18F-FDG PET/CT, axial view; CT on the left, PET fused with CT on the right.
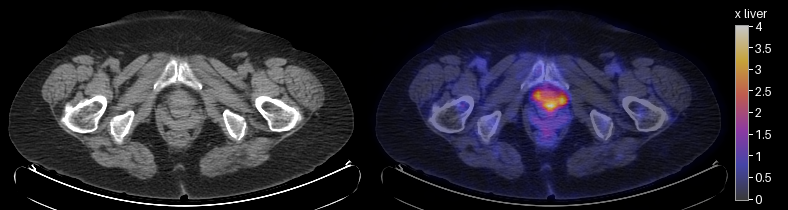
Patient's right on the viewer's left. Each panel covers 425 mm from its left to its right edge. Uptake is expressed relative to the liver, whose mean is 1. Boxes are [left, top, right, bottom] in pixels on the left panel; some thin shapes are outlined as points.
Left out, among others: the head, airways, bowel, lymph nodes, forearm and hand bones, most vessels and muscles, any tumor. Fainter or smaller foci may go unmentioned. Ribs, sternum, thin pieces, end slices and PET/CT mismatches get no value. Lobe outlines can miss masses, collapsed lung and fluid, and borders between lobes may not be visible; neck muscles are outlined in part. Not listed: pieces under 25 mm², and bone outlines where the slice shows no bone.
Pelvis.
The left gluteus maximus is at [203, 138, 277, 176], about 0.3 x liver. Right gluteus maximus, [83, 137, 153, 176], about 0.4 x liver. Left iliopsoas muscle, [253, 72, 276, 93], about 0.3 x liver. The right iliopsoas muscle is at [86, 71, 107, 92], about 0.4 x liver. Left ischium [223, 110, 245, 140]: about 0.5 x liver. The left pubis is at [178, 64, 201, 89]. Right ischium, [110, 111, 133, 142], about 0.5 x liver. Right pubis [153, 61, 176, 92]: about 0.8 x liver. Left femur, [256, 96, 300, 131], about 0.3 x liver. Right femur [63, 95, 106, 132]: about 0.4 x liver.
There is increased uptake at [166, 90, 200, 111] (peak above the display maximum of 4 x liver).